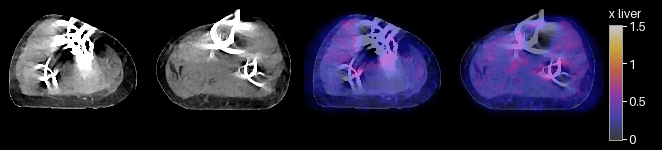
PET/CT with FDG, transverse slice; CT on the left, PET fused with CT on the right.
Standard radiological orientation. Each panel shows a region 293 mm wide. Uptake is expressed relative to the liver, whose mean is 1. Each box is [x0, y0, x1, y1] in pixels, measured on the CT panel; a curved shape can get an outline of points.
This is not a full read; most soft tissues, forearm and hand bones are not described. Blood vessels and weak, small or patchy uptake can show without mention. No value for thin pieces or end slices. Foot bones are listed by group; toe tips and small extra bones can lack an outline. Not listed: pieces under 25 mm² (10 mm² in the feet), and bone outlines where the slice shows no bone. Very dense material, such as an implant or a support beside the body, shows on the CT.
The slice passes through the lower legs.
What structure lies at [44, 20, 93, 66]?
Right tibia, mean uptake 0.3 times the liver's.
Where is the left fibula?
At [241, 59, 262, 85].
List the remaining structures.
Left tibia: [203, 13, 251, 54]; mean uptake 0.3 times the liver's
Right fibula: [37, 63, 57, 88]; mean uptake 0.4 times the liver's